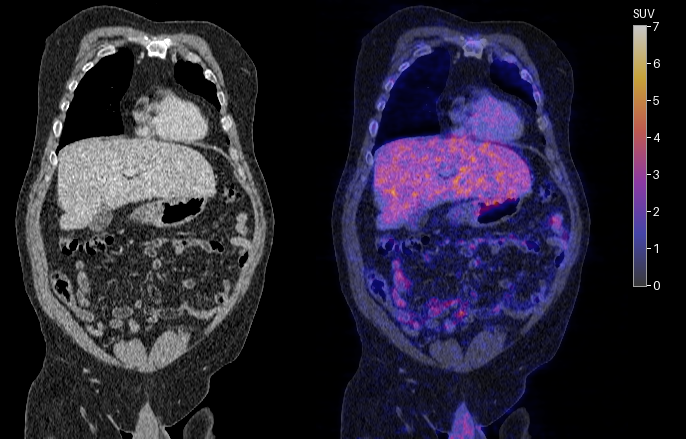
PET/CT with FDG, coronal view; left: CT; right: fused PET/CT.
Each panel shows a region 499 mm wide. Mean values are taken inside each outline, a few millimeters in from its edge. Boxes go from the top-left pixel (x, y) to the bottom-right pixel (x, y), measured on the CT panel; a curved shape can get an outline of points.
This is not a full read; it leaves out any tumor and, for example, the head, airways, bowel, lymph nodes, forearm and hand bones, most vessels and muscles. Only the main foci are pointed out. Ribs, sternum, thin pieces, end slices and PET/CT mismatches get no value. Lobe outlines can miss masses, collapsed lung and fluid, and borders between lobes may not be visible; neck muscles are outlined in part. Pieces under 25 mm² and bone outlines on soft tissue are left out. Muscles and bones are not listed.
The plane lies in the front part of the trunk.
The gallbladder is at (88, 206) to (111, 230), SUVmean 1.3, below the liver. The liver is at (57, 137) to (215, 230), SUVmean 2.7. Right lower lobe: (56, 143) to (65, 153). The right middle lobe is at (60, 94) to (121, 142), SUVmean 0.4, well below the liver. Left upper lobe (174, 62) to (219, 110): SUVmean 0.6, well below the liver. The right upper lobe is at (74, 51) to (132, 97), SUVmean 0.6, well below the liver. Stomach, (135, 195) to (206, 226), SUVmean 1.4; in or next to it: peak SUV 4.5 in this picture. Right atrium at (130, 111) to (147, 132). The right ventricle is at (141, 90) to (207, 142), SUVmean 1.7, below the liver. Portal and splenic vein: (124, 169) to (137, 175).